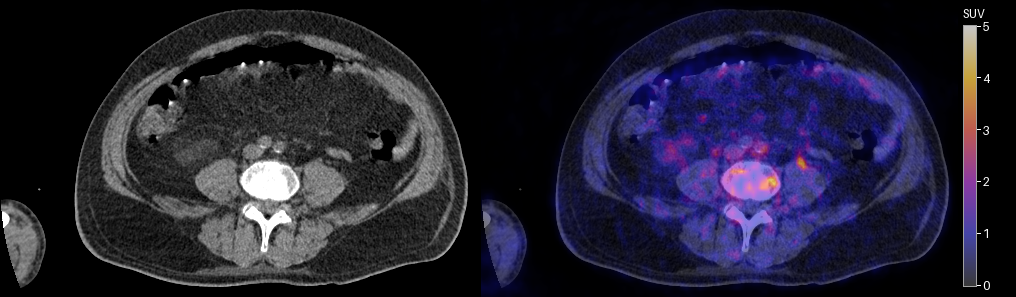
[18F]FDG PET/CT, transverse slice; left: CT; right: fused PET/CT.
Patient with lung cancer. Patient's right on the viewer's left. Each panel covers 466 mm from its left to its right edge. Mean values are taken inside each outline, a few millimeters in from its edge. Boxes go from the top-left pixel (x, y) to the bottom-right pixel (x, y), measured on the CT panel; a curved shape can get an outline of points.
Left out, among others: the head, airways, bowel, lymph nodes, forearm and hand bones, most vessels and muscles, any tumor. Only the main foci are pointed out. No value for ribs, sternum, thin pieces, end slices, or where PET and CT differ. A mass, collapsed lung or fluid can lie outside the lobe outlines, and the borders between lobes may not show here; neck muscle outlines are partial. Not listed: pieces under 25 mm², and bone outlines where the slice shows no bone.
Abdomen.
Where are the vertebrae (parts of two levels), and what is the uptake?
At (241, 161) to (298, 200) and (242, 204) to (249, 212) and outline (250, 207) (254, 207) (267, 221) (279, 212) (286, 213) (291, 219) (272, 227) (266, 251) (261, 249) (261, 226) (257, 220) (245, 215); mean SUV 2.2.
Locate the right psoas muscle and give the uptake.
At (195, 159) to (237, 200); mean SUV 1.1.
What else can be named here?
IVC: (243, 144) to (262, 158)
Right paraspinal muscles: (200, 217) to (257, 263); mean SUV 0.7
Right common iliac artery: (257, 136) to (271, 149)
Left paraspinal muscles: (274, 222) to (330, 266); mean SUV 0.8
Left common iliac artery: (274, 141) to (285, 153)
Left psoas muscle: (304, 162) to (342, 204); mean SUV 1.0